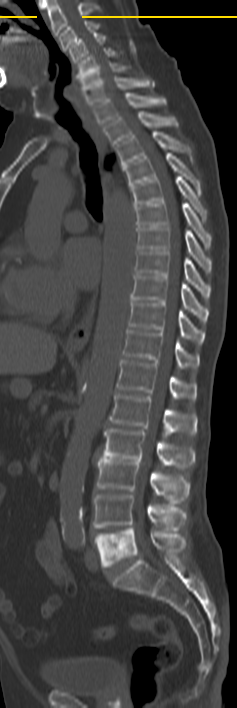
Sagittal CT along the spine; the yellow line, broken over the vertebra, marks the level of the next picture.
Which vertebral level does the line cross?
The slice is at C2.
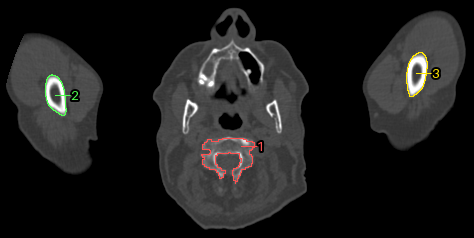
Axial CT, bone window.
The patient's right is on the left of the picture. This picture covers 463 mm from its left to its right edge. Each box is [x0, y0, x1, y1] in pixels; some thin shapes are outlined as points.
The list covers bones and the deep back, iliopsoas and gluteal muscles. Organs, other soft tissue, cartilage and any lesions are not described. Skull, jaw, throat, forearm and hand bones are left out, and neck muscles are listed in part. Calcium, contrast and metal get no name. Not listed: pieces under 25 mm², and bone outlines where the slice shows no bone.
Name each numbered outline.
1: C2
2: right humerus
3: left humerus